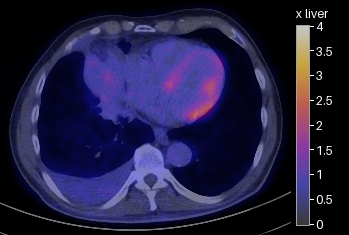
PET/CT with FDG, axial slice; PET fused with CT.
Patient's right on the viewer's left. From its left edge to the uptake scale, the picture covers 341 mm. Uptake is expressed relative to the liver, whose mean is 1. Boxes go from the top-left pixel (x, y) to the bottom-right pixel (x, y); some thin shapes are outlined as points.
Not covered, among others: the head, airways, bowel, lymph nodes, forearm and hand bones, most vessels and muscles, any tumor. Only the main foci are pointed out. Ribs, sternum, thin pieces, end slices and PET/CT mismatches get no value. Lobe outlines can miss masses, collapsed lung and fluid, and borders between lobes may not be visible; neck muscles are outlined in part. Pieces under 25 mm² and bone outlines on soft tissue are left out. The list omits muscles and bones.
Chest.
Structures:
Lower lobe of the left lung: (169, 102) to (260, 194); about 0.3 x liver
Lower lobe of the right lung: (38, 53) to (154, 177); about 0.4 x liver
Middle lobe of the right lung: (119, 42) to (129, 51)
Upper lobe of the left lung: outline (205, 29) (218, 30) (245, 51) (259, 86) (260, 102) (240, 101) (225, 109) (211, 111) (223, 96) (228, 70) (223, 56) (205, 37) (188, 34); about 0.2 x liver
Heart muscle: outline (202, 49) (211, 49) (222, 58) (226, 68) (226, 82) (221, 97) (207, 114) (196, 120) (185, 121) (183, 116) (204, 107) (217, 90) (221, 72) (216, 58) (210, 54) (200, 56) (185, 75) (164, 94) (162, 87) (190, 56); up to 2.3 x liver
Left atrium: (151, 98) to (181, 123); about 0.7 x liver
Right atrium: (120, 58) to (160, 110); about 0.8 x liver
Left ventricle: (165, 55) to (220, 116); about 1.0 x liver
Right ventricle: (138, 40) to (202, 87); about 0.8 x liver
Aorta: (167, 142) to (191, 166); about 0.8 x liver